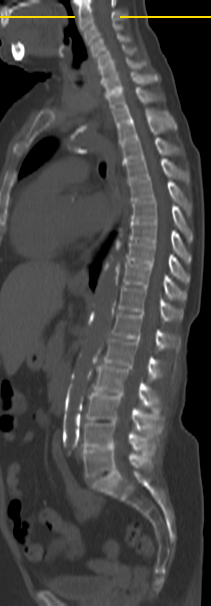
The yellow line on this side view shows where the following axial slice lies.
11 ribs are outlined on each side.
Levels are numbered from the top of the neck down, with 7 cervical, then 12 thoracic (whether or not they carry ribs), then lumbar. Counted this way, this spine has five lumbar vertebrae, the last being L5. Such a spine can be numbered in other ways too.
The slice is at C2.
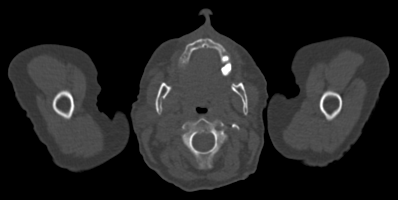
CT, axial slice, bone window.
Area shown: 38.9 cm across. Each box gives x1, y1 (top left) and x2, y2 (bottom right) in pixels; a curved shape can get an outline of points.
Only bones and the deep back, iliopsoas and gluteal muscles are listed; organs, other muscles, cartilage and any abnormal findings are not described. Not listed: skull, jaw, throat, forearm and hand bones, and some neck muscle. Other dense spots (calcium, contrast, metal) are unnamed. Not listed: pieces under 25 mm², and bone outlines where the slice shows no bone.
C2: x1=183 y1=118 x2=226 y2=168. Left humerus: x1=319 y1=90 x2=342 y2=121. The right humerus is at x1=52 y1=89 x2=74 y2=119.